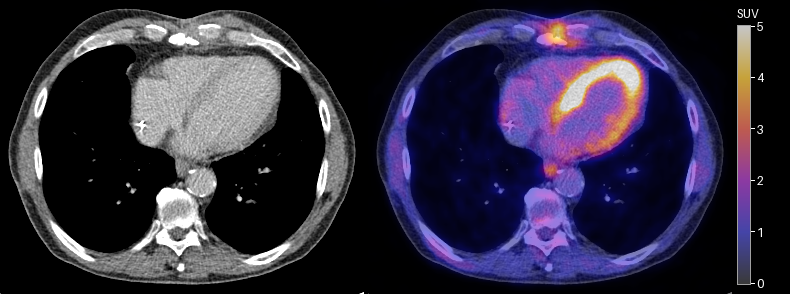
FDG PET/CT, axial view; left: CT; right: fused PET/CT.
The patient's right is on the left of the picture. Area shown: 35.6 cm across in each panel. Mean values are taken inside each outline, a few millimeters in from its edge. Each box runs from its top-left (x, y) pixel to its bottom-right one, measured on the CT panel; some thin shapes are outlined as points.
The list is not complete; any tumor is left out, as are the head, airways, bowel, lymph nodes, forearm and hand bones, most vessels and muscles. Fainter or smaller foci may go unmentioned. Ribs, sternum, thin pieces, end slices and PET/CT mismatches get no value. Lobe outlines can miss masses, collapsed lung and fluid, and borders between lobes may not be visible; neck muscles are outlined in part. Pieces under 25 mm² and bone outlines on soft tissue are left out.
The slice passes through the chest.
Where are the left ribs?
At (274, 43) to (299, 71) and (320, 100) to (330, 131) and (317, 161) to (326, 197) and (196, 221) to (205, 238) and outline (284, 244) (286, 244) (285, 248) (268, 262) (243, 262) (247, 258) (273, 251).
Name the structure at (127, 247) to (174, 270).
Right deep back muscles, SUVmean 1.0.
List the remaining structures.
Left ventricle: (190, 64) to (273, 145); SUVmean 2.5
Myocardium: outline (246, 57) (265, 58) (276, 67) (282, 80) (279, 105) (273, 119) (253, 142) (233, 151) (218, 151) (214, 146) (239, 137) (260, 119) (274, 93) (271, 72) (260, 63) (250, 63) (226, 81) (217, 96) (191, 123) (187, 122) (186, 110) (215, 75); SUVmean 4.9
Right ventricle: (155, 54) to (245, 111); SUVmean 1.8
Right atrium: (132, 78) to (183, 143); SUVmean 1.4
Right ribs: (73, 43) to (88, 57) and (35, 89) to (46, 117) and (35, 149) to (42, 179) and (133, 221) to (159, 250) and outline (52, 223) (59, 227) (67, 237) (79, 244) (85, 253) (94, 260) (84, 259) (69, 248) (55, 233)
Inferior vena cava: (137, 132) to (154, 145)
Vertebrae (parts of three levels): (158, 189) to (185, 200) and (166, 212) to (197, 228) and (158, 231) to (166, 237) and (187, 232) to (196, 236) and (157, 235) to (199, 254) and (178, 263) to (183, 270)
Aorta: (186, 167) to (216, 197); SUVmean 1.3
Left atrium: (177, 126) to (213, 154); SUVmean 1.9
Right lower lobe: (40, 110) to (176, 251); SUVmean 0.4
Left upper lobe: (277, 69) to (319, 125); SUVmean 0.4
Left deep back muscles: (186, 249) to (234, 273); SUVmean 1.1
Left lower lobe: (206, 120) to (323, 253); SUVmean 0.4
Right middle lobe: (44, 46) to (134, 119); SUVmean 0.3
Focal uptake in the chest, near the midline, at (178, 22) to (208, 44): peak SUV 4.5 in this picture.